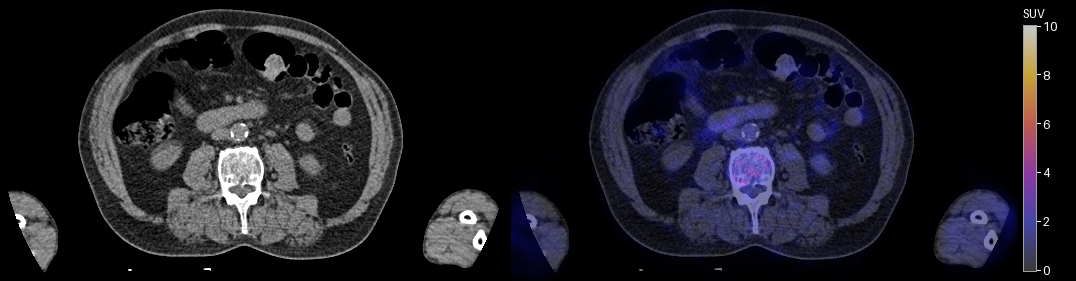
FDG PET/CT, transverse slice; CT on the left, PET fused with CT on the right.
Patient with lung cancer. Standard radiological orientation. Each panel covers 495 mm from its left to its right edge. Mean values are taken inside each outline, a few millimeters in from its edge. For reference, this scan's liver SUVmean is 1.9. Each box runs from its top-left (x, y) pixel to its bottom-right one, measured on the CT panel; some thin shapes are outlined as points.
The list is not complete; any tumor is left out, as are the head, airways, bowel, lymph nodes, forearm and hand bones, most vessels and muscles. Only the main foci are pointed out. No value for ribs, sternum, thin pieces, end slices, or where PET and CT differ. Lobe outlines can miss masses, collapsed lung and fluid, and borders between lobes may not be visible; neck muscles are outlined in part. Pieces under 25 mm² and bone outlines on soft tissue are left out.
Abdomen.
On this slice:
- Left kidney: (300, 154) to (319, 173)
- Right kidney: (152, 145) to (180, 168)
- Aorta: (231, 123) to (248, 141); SUVmean about 1.6, below the liver
- Inferior vena cava: (212, 128) to (228, 139)
- Left deep back muscles: (251, 200) to (314, 241); SUVmean about 0.7
- Right deep back muscles: (172, 203) to (237, 239); SUVmean about 0.7
- Left psoas: (266, 145) to (294, 190); SUVmean about 0.8
- Right psoas: (183, 146) to (213, 188); SUVmean about 0.7
- Vertebra: (217, 146) to (263, 233); SUVmean about 2.3